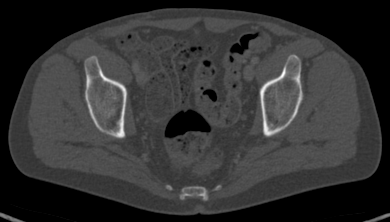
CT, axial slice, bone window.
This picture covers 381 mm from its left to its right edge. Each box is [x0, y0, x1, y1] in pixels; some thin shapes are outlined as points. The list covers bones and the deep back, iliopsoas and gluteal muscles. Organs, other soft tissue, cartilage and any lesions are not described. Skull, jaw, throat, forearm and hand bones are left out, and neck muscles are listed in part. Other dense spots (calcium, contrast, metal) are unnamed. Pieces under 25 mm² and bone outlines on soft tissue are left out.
The slice passes through the pelvis.
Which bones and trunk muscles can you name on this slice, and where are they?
Left iliac bone at [260, 55, 302, 137]. Right iliac bone and acetabulum at [84, 56, 127, 138]. Coccyx or lowest sacrum at [180, 186, 207, 198]. Left gluteus maximus: outline 352,130 353,151 340,162 291,169 239,192 228,189 240,173 280,150 320,146. Right gluteus maximus: outline 35,129 63,146 100,150 134,164 167,190 167,194 157,194 97,172 44,162 35,151 32,140. Left gluteus medius: [291, 61, 356, 141]. The right gluteus medius is at [31, 70, 76, 140]. The left gluteus minimus is at outline 314,61 324,64 319,100 304,125 289,132 308,92 309,67. Right gluteus minimus at [60, 64, 94, 129]. The left iliopsoas muscle is at [255, 39, 314, 80]. Right iliopsoas muscle at [75, 42, 128, 81].